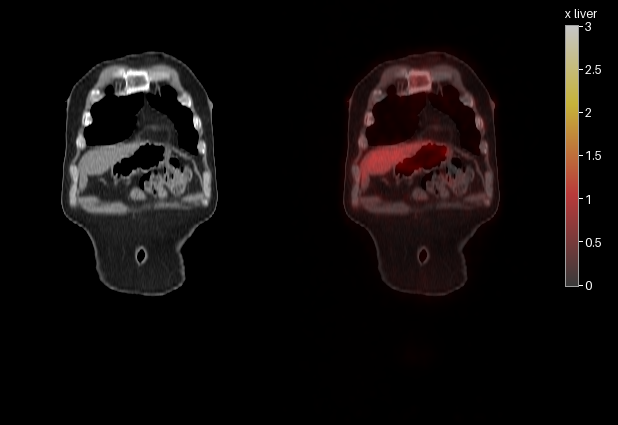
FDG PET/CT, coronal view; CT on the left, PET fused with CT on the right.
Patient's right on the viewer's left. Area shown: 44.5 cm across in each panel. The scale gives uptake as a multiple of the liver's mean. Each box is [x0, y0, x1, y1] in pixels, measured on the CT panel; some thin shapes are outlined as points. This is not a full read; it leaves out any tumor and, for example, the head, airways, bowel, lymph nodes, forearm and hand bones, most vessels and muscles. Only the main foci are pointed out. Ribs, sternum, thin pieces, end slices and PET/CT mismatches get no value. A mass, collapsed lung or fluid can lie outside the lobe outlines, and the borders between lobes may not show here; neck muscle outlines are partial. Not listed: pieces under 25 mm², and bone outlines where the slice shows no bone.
The plane lies in the front part of the trunk.
[{"structure": "liver", "location": "[79, 144, 140, 190]", "uptake": "here 0.9 times the whole liver's mean"}, {"structure": "right middle lobe", "location": "[85, 100, 142, 143]", "uptake": "mean uptake 0.1 times the liver's"}, {"structure": "left upper lobe", "location": "outline 165,91 172,91 175,102 191,112 191,124 197,134 196,152 186,149 185,146 180,146 179,131 169,112 162,111 161,108 157,108 156,105 152,105 149,102 150,97 158,97 159,100 162,100 165,96", "uptake": "mean uptake 0.1 times the liver's"}, {"structure": "right upper lobe", "location": "[107, 94, 141, 102]"}, {"structure": "stomach", "location": "[112, 141, 170, 180]", "uptake": "mean uptake 0.5 times the liver's"}, {"structure": "sternum", "location": "[125, 69, 149, 93]"}, {"structure": "right rib", "location": "[83, 116, 87, 124]"}, {"structure": "left rib", "location": "[196, 119, 199, 127]"}]